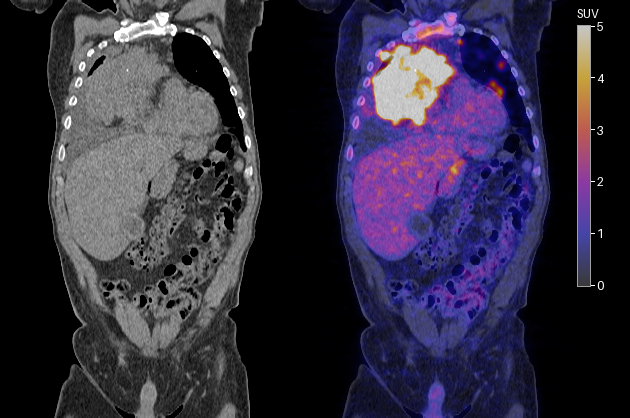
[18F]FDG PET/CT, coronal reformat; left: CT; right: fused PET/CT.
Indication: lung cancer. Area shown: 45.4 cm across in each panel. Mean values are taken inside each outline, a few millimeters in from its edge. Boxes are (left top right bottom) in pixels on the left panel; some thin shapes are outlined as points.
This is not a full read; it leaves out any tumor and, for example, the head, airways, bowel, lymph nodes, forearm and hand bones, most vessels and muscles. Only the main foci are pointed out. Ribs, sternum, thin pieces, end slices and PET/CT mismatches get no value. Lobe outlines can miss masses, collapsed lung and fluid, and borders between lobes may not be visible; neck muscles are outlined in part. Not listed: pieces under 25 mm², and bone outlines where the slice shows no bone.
The plane lies in the front part of the trunk.
Structures:
- Gallbladder: (122 214 142 237) and (139 204 143 211); SUVmean 0.6
- Liver: (65 135 187 260); SUVmean 1.9
- Left lower lobe: (230 129 244 149)
- Left upper lobe: outline 179,34 199,37 212,52 228,84 229,95 234,101 241,128 224,125 221,112 216,106 214,96 217,86 215,83 208,85 208,81 205,78 198,85 186,80 177,70 171,45 174,44 174,37; SUVmean 0.5
- Spleen: (235 159 242 170)
- Stomach: (150 159 178 198) and (182 141 206 160); SUVmean 1.9; within 1 cm of its outline or inside it: peak SUV 4.3 in this picture
- Myocardium: (176 90 218 136); SUVmean 1.7
- Right atrium: (119 101 149 130); SUVmean 1.8
- Left ventricle: (186 97 213 130); SUVmean 1.6
- Right ventricle: (149 81 187 136); SUVmean 1.5
- Left clavicle: (156 13 167 25); SUVmean 2.1
- Right clavicle: (121 21 126 25)
- Sternum: (126 19 161 38)
- Right ribs: (114 26 128 40) and (99 41 106 48) and (87 51 93 55) and (79 62 84 70) and (75 79 81 87) and (69 96 75 104) and (65 116 69 128) and (59 144 64 158)
- Left ribs: (161 22 176 35) and (186 30 193 35) and (202 36 209 44) and (213 51 218 57) and (222 67 228 76) and (230 86 235 95) and (237 107 243 119) and (245 137 249 147) and (246 167 251 173)
An area of increased uptake lies in the chest, right of the midline, next to the right atrium, covering (82 43 166 126); peak above SUV 5, the top of the scale. There is a focus of increased uptake in the left lung field, in or next to the left upper lobe (peak SUV 4.3 in this picture), at (201 81 214 96). A focus of increased uptake lies in the chest, left of the midline, next to the left upper lobe, at (169 39 173 44); peak SUV 3.9 in this picture. There is a focus of increased uptake in the left lung field, in or next to the left upper lobe (peak SUV 3.2 in this picture), at (211 62 214 66).